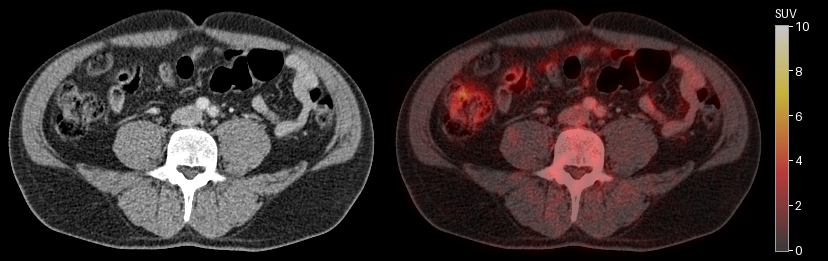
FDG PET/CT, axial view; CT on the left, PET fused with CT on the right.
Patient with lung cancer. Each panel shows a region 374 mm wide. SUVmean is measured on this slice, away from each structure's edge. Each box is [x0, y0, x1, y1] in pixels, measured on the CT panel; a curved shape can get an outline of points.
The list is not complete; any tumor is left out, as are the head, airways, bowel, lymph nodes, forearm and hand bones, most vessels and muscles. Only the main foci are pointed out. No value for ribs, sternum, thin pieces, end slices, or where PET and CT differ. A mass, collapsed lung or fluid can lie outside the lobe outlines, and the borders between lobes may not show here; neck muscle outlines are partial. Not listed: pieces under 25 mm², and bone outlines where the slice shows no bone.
Abdomen.
Anatomy and uptake:
Left common iliac artery: [209, 106, 218, 116]
Right common iliac artery: [195, 97, 208, 110]
Inferior vena cava: [173, 106, 200, 123]; SUVmean 2.1
Left deep back muscles: [195, 184, 260, 234]; SUVmean 0.9
Right deep back muscles: [121, 181, 181, 233]; SUVmean 0.9
Left psoas: [218, 120, 266, 170]; SUVmean 0.9
Right psoas: [116, 121, 163, 167]; SUVmean 0.9
Vertebra: outline 184,129 205,132 214,140 217,149 214,171 223,177 209,179 192,192 186,220 186,198 179,184 168,177 161,179 152,174 166,165 172,135; SUVmean 2.5